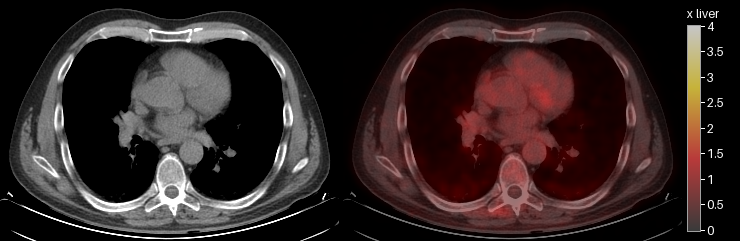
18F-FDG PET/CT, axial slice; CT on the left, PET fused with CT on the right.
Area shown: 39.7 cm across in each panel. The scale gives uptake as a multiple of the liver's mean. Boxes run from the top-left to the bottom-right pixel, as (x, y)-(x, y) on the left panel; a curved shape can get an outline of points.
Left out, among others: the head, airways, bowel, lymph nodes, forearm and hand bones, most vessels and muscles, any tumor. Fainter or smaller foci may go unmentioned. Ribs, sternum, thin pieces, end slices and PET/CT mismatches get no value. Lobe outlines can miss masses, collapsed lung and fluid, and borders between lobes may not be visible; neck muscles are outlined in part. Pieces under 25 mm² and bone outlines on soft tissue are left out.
The slice passes through the chest.
Structures:
- Left lower lobe: (191, 131)-(278, 187); mean uptake 0.3 times the liver's
- Right lower lobe: (76, 140)-(158, 186); mean uptake 0.4 times the liver's
- Right middle lobe: (87, 81)-(130, 141); mean uptake 0.4 times the liver's
- Left upper lobe: (206, 38)-(282, 140); mean uptake 0.2 times the liver's
- Right upper lobe: (63, 37)-(150, 164); mean uptake 0.2 times the liver's
- Myocardium: (187, 72)-(230, 114); mean uptake 0.9 times the liver's
- Left atrium: (156, 109)-(194, 137); mean uptake 0.8 times the liver's
- Right atrium: (131, 71)-(144, 98)
- Right ventricle: (161, 51)-(209, 86); mean uptake 0.8 times the liver's
- Aorta: (144, 77)-(181, 107) and (179, 140)-(203, 164); mean uptake 0.8 times the liver's
- Pulmonary artery: (123, 127)-(134, 138)
- Left deep back muscles: (178, 206)-(210, 220)
- Right deep back muscles: (131, 206)-(169, 221); mean uptake 0.9 times the liver's
- Left scapula: (295, 159)-(306, 170)
- Right scapula: (34, 156)-(57, 176)
- Sternum: (148, 29)-(192, 41)
- Vertebrae (parts of two levels): (145, 156)-(199, 211) and (168, 204)-(176, 214); mean uptake 0.8 times the liver's
- Right ribs: (58, 57)-(71, 81) and (55, 106)-(63, 130) and (62, 144)-(72, 173) and outline (154, 183) (157, 188) (155, 194) (131, 209) (103, 210) (88, 200) (92, 200) (89, 195) (111, 204) (129, 202) (143, 196)
- Left ribs: (243, 34)-(252, 41) and (271, 57)-(285, 78) and (283, 105)-(291, 126) and (274, 145)-(285, 169) and outline (187, 182) (199, 196) (217, 202) (236, 201) (257, 191) (264, 191) (248, 205) (222, 208) (205, 205) (186, 190)